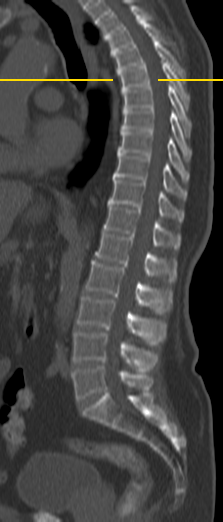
The yellow line on this side view shows where the following axial slice lies.
The line runs through the body of T6.
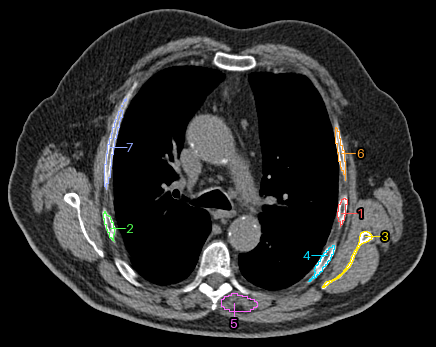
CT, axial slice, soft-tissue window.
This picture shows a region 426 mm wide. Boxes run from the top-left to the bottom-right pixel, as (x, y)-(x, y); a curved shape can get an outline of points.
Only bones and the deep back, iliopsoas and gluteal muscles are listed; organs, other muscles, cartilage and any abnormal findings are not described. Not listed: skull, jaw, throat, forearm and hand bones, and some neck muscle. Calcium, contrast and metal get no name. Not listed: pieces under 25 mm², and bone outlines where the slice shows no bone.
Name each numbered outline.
1: left 5th rib
2: right 5th rib
3: left scapula
4: left 6th rib
5: left deep back muscles
6: left 4th rib
7: right 4th rib
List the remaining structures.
T6 vertebra: (200, 242)-(228, 275) and (200, 285)-(231, 301)
Part of T7: (201, 284)-(210, 287) and (220, 284)-(228, 287)
Left 7th rib: (232, 280)-(244, 291)
Right 6th rib: (117, 259)-(139, 284)
Right 7th rib: (186, 277)-(200, 290)
Sternum: (214, 53)-(255, 70)
Right scapula: outline (69, 193) (78, 196) (79, 213) (84, 229) (102, 255) (85, 236) (77, 210) (65, 200) (65, 196)
Right deep back muscles: (172, 292)-(208, 311)